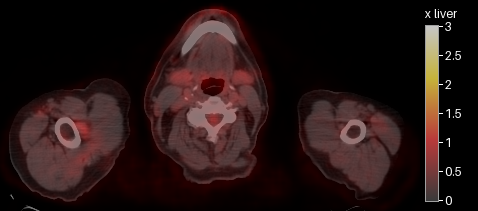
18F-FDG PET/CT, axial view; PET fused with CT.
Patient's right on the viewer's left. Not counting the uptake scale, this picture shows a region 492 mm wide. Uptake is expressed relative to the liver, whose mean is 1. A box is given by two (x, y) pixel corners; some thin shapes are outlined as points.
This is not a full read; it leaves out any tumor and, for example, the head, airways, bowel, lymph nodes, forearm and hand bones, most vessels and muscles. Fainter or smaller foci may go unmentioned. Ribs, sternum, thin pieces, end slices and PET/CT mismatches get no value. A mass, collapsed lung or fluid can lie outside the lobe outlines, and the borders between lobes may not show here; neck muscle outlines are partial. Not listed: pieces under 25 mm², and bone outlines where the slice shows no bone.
Level of the middle cervical spine.
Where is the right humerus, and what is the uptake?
At (55, 117)-(79, 147); mean uptake 0.3 times the liver's.
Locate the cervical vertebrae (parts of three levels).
At (209, 97)-(219, 100) and (192, 100)-(236, 141) and (189, 112)-(195, 124).
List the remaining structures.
Left humerus: (341, 119)-(365, 143); mean uptake 0.3 times the liver's